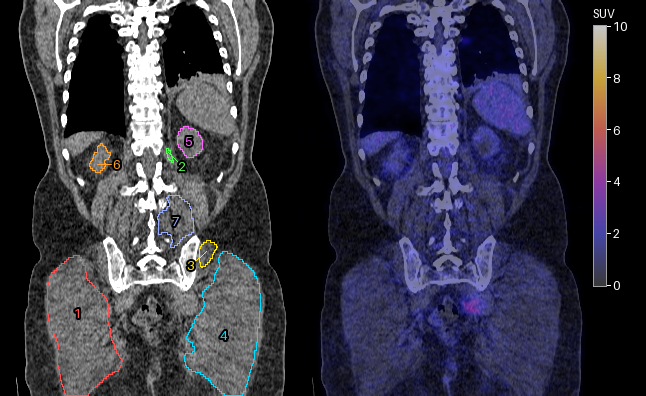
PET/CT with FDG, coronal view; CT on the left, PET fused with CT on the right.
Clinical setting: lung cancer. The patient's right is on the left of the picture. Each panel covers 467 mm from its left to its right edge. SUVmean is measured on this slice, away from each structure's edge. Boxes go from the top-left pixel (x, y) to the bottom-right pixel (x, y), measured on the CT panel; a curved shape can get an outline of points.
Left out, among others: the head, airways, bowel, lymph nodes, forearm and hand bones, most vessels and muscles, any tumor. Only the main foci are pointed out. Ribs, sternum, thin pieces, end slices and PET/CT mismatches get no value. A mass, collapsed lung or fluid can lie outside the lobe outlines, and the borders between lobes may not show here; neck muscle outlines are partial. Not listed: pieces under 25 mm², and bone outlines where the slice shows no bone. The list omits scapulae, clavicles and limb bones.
The plane lies in the back part of the trunk.
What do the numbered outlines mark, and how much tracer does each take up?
1: right gluteus maximus, SUVmean 0.8
2: left psoas
3: left gluteus medius, SUVmean 0.9
4: left gluteus maximus, SUVmean 0.8
5: left kidney
6: right kidney
7: left deep back muscles, SUVmean 1.0
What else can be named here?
Liver: (67, 131) to (100, 155); SUVmean 1.9
Left lower lobe: (162, 13) to (224, 87); SUVmean 0.6, well below the liver
Right lower lobe: (64, 41) to (124, 136); SUVmean 0.5, well below the liver
Left upper lobe: (175, 4) to (203, 16)
Right upper lobe: (82, 15) to (116, 42); SUVmean 0.6, well below the liver
Spleen: (176, 79) to (233, 134); SUVmean 2.1, similar to the liver
Right deep back muscles: (107, 201) to (144, 256) and (122, 0) to (134, 3); SUVmean 0.9
Right gluteus medius: (92, 242) to (105, 271); SUVmean 0.8
Left hip bone: (179, 235) to (199, 288); SUVmean 1.2
Right hip bone: (103, 236) to (124, 292); SUVmean 1.3
Sacrum: (122, 255) to (182, 288); SUVmean 1.2
Vertebrae (parts of 16 levels): (137, 0) to (148, 5) and (121, 0) to (163, 18) and (124, 15) to (140, 27) and (145, 17) to (157, 25) and (131, 26) to (137, 37) and (147, 28) to (151, 38) and (132, 45) to (154, 59) and (131, 60) to (155, 72) and (131, 75) to (157, 87) and (133, 90) to (157, 102) and (131, 103) to (159, 119) and (130, 120) to (161, 138) and (131, 141) to (161, 155) and (156, 161) to (160, 175) and (136, 163) to (141, 174) and (158, 178) to (176, 192) and (154, 180) to (157, 190) and (121, 180) to (141, 194) and (142, 184) to (145, 190) and (139, 191) to (155, 209) and (162, 203) to (165, 207) and (147, 214) to (154, 228) and (147, 229) to (153, 243) and (135, 238) to (137, 241) and (142, 242) to (159, 252); SUVmean 1.5
Right ribs: outline (118, 0) (120, 4) (118, 10) (98, 8) (97, 10) (88, 12) (84, 16) (84, 11) (89, 6) (100, 8) (101, 6) (106, 6) (107, 4) (113, 4) and (111, 13) to (122, 25) and (73, 23) to (83, 33) and (119, 26) to (129, 35) and (68, 38) to (76, 48) and (126, 41) to (132, 55) and (67, 53) to (74, 63) and (127, 56) to (132, 67) and (65, 71) to (69, 82) and (128, 71) to (131, 80) and (128, 88) to (131, 93) and (63, 92) to (67, 102) and (129, 105) to (131, 112) and (61, 114) to (66, 127) and (63, 148) to (67, 159) and (77, 178) to (83, 185)
Left ribs: (164, 0) to (177, 8) and (196, 0) to (208, 10) and (159, 15) to (167, 22) and (209, 15) to (217, 25) and (154, 28) to (161, 37) and (213, 32) to (221, 40) and (153, 39) to (157, 50) and (220, 49) to (226, 57) and (155, 53) to (158, 63) and (224, 64) to (229, 74) and (157, 69) to (160, 74) and (227, 83) to (231, 93) and (159, 83) to (161, 91) and (159, 103) to (161, 108) and (231, 107) to (235, 117) and (232, 143) to (237, 153) and (217, 173) to (222, 181)